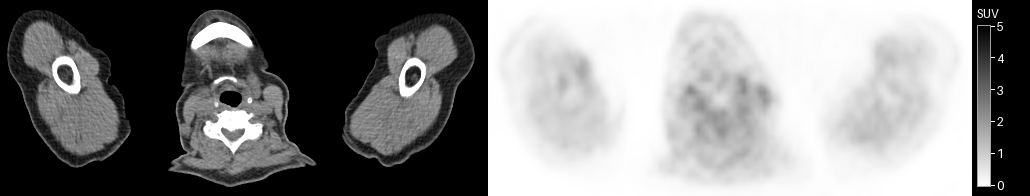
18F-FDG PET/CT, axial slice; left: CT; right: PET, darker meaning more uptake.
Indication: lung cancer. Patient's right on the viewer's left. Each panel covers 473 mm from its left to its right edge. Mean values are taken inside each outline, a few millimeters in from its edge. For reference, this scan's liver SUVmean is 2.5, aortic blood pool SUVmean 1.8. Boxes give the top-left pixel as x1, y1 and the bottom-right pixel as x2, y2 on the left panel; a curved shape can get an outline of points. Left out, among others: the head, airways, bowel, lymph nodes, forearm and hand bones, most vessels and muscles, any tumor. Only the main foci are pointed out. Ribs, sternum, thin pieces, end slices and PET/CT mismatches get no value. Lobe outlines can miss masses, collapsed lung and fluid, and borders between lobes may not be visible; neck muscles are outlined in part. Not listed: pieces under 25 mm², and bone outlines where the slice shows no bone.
Level of the middle cervical spine.
Left deep back muscles (part) at x1=240 y1=147 x2=257 y2=161. Left humerus x1=399 y1=57 x2=425 y2=97: SUVmean 0.8. Right humerus x1=52 y1=55 x2=79 y2=94: SUVmean 0.9. Cervical vertebrae (parts of two levels), x1=224 y1=112 x2=240 y2=118 and x1=204 y1=112 x2=262 y2=152, SUVmean 1.6.